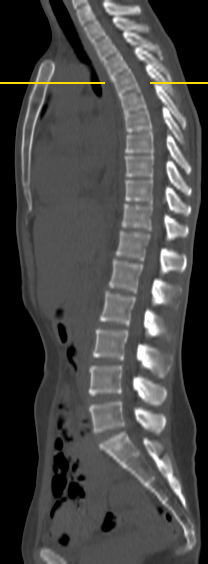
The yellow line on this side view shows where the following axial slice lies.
The line crosses the T5 vertebral body.
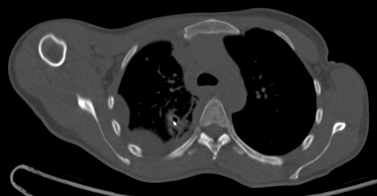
Transverse CT slice, bone window.
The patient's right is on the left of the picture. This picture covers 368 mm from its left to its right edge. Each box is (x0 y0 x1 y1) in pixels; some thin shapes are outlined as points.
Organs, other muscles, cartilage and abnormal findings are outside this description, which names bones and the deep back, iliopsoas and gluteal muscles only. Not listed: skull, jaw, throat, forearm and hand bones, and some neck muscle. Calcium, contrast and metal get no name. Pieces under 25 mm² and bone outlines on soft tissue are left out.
Labeled structures:
T5: (200 99 228 127) and (198 139 228 158)
Part of T6: (200 134 211 141) and (218 134 228 141) and (234 146 242 153)
Left rib 2: (274 30 293 49)
Left rib 3: (314 80 319 94)
Left rib 4: (316 109 321 123)
Left rib 5: (301 135 312 150)
Left rib 6: outline 230,125 235,134 250,148 263,155 281,158 281,163 262,162 249,156 232,139 228,132
Right rib 2: (122 46 136 68)
Right rib 3: (108 97 113 108)
Right rib 4: (112 120 119 136)
Right rib 5: (128 144 141 156)
Right rib 6: (168 128 197 157)
Sternum: (184 19 238 39)
Right humerus: (38 32 67 67)
Left scapula: outline 336,121 344,122 344,128 331,137 328,146 319,157 305,165 296,178 291,178 290,176 299,167 315,158 323,150
Right scapula: outline 77,92 90,99 104,136 118,153 129,160 128,163 117,156 104,139 94,118 79,106
Left paraspinal muscles: (219 147 244 166)
Right paraspinal muscles: (183 147 210 163)